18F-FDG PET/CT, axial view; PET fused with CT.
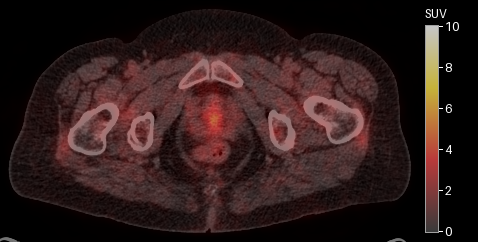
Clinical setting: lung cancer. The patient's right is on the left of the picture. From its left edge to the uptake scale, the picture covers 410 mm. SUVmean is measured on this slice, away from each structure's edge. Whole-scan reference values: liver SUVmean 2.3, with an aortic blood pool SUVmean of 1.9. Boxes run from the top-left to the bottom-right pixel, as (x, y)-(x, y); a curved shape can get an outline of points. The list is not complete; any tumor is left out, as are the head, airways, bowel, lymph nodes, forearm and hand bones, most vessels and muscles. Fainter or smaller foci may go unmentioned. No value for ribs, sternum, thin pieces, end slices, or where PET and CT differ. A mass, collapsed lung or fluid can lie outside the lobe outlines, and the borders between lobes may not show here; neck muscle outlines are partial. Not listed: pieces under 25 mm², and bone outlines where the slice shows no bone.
Pelvis.
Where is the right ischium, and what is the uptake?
At (128, 112)-(153, 151); SUVmean about 1.4.
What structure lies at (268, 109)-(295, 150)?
Left ischium, SUVmean about 1.4.
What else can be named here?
Left femur: (304, 95)-(363, 143); SUVmean about 1.1
Right femur: (68, 102)-(118, 154); SUVmean about 1.1
Left iliopsoas: (300, 69)-(328, 91); SUVmean about 1.1
Left gluteus maximus: (232, 145)-(362, 211); SUVmean about 0.7
Left pubic bone: (211, 60)-(242, 87); SUVmean about 1.6
Right iliopsoas: (95, 77)-(121, 99); SUVmean about 1.1
Right gluteus maximus: (65, 155)-(193, 210); SUVmean about 0.7
Right pubic bone: (179, 58)-(208, 88); SUVmean about 1.5
Further areas of uptake in the abdomen or pelvis: (210, 114)-(218, 125); peak SUV 4.8 in this picture.